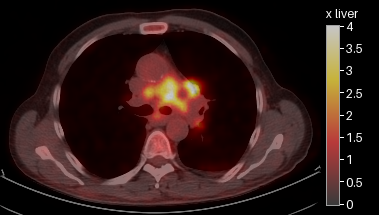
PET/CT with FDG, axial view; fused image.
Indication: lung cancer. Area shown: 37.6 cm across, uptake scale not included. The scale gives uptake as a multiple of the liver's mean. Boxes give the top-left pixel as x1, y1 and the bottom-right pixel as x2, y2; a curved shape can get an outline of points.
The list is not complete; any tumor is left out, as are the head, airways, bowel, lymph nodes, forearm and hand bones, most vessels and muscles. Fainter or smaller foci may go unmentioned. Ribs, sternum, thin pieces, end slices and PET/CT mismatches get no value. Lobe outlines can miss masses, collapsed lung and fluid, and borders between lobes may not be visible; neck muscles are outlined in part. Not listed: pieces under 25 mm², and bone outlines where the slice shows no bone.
Thoracic level.
Structures:
- Left lower lobe: x1=178 y1=127 x2=250 y2=173; mean uptake 0.3 times the liver's
- Right lower lobe: x1=72 y1=118 x2=145 y2=176; mean uptake 0.2 times the liver's
- Left upper lobe: x1=164 y1=31 x2=255 y2=133; mean uptake 0.2 times the liver's
- Right upper lobe: x1=60 y1=35 x2=162 y2=147; mean uptake 0.2 times the liver's
- Aorta: x1=136 y1=53 x2=167 y2=80 and x1=166 y1=117 x2=187 y2=141; mean uptake 0.8 times the liver's
- Pulmonary artery: x1=168 y1=84 x2=195 y2=119
- Left deep back muscles: x1=162 y1=175 x2=191 y2=192; mean uptake 0.4 times the liver's
- Right deep back muscles: x1=129 y1=173 x2=153 y2=193; mean uptake 0.3 times the liver's
- Left scapula: outline 278,134 282,136 279,147 272,148 259,164 240,177 237,177 264,156 275,136
- Right scapula: outline 40,146 45,146 70,174 83,183 65,174 53,160 42,158 36,151
- Sternum: x1=140 y1=22 x2=167 y2=34
- Vertebra: x1=144 y1=131 x2=171 y2=158 and x1=144 y1=166 x2=173 y2=180; mean uptake 1.1 times the liver's
- Right ribs: x1=76 y1=39 x2=94 y2=58 and x1=54 y1=88 x2=59 y2=106 and x1=55 y1=123 x2=63 y2=138 and x1=67 y1=153 x2=83 y2=174 and outline 143,157 145,159 144,163 128,179 121,183 111,183 111,180 135,169
- Left ribs: x1=213 y1=35 x2=237 y2=54 and x1=256 y1=90 x2=261 y2=112 and x1=249 y1=128 x2=259 y2=147 and x1=218 y1=164 x2=241 y2=181
A focus of increased uptake lies in the chest, near the midline, next to the pulmonary artery, at x1=142 y1=74 x2=185 y2=118; peak over 4 x liver, where the scale ends. Focal uptake in the chest, left of the midline, next to the pulmonary artery and the left upper lobe, at x1=182 y1=78 x2=202 y2=98: peak over 4 x liver, where the scale ends. A focus of increased uptake lies in the chest, left of the midline, at x1=194 y1=120 x2=202 y2=128; peak uptake 1.9 times the liver's mean.